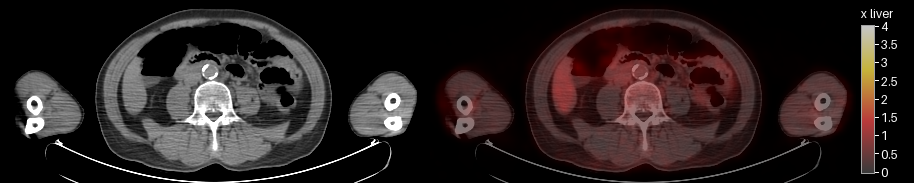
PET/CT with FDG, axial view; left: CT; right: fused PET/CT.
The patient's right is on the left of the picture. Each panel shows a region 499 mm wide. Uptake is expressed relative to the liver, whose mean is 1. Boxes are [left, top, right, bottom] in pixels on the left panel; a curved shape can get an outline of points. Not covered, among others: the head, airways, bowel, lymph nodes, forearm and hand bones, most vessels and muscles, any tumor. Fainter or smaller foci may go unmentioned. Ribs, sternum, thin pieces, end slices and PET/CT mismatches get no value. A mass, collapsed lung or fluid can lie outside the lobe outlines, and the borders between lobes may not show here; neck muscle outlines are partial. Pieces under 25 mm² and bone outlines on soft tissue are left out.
Abdominal level.
Anatomy and uptake:
- Liver: [122, 57, 146, 113]; mean uptake on this slice 0.9 times the whole liver's mean
- Aorta: [202, 65, 216, 78]
- Inferior vena cava: [185, 71, 201, 84]
- Left deep back muscles: [220, 126, 266, 163]; mean uptake 0.3 times the liver's
- Right deep back muscles: [157, 127, 210, 164]; mean uptake 0.3 times the liver's
- Left psoas: [235, 85, 258, 115]; mean uptake 0.3 times the liver's
- Right psoas: [167, 83, 190, 117]; mean uptake 0.3 times the liver's
- Vertebra: [185, 81, 239, 148]; mean uptake 0.6 times the liver's